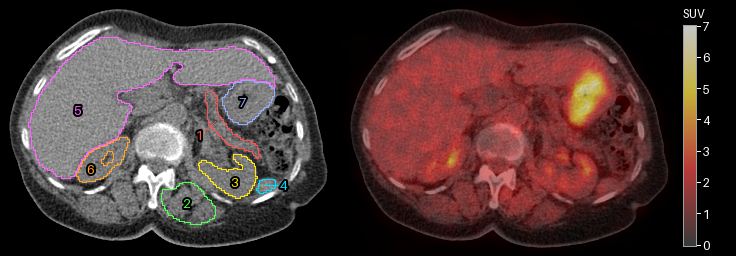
FDG PET/CT, transverse slice; left: CT; right: fused PET/CT.
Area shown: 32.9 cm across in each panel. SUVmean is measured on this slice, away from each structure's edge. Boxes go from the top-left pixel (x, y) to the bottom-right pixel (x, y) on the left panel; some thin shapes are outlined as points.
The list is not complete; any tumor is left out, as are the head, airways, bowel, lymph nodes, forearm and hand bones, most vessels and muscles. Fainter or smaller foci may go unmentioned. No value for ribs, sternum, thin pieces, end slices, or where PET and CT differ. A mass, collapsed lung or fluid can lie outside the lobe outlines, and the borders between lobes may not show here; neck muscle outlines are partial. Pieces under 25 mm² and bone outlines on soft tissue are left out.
Abdominal level.
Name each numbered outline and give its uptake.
1: pancreas, SUVmean 1.6
2: left deep back muscles, SUVmean 1.5
3: left kidney, SUVmean 2.2
4: spleen
5: liver, SUVmean 1.8
6: right kidney, SUVmean 2.3
7: stomach, SUVmean 4.4
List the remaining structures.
Right adrenal gland: (125, 119) to (132, 125)
Aorta: (162, 102) to (186, 124); SUVmean 1.7
Inferior vena cava: (132, 96) to (160, 115); SUVmean 1.4
Portal and splenic vein: (210, 128) to (217, 136)
Right deep back muscles: (79, 180) to (146, 221); SUVmean 1.3
Left psoas: (187, 152) to (192, 165)
Right psoas: (128, 151) to (132, 159)
Vertebrae (parts of two levels): (150, 123) to (183, 159) and (133, 165) to (146, 182) and (167, 168) to (174, 188) and (142, 169) to (166, 207)
Right ribs: (58, 40) to (80, 58) and (35, 77) to (46, 93) and (22, 128) to (27, 147) and (48, 177) to (63, 187) and (84, 186) to (103, 193)
Left ribs: (287, 83) to (297, 101) and (296, 122) to (301, 138) and (290, 159) to (300, 179) and (253, 191) to (274, 202) and (213, 194) to (231, 202)
Increased uptake in or close to the right kidney lies at (107, 157) to (112, 164); peak SUV 4.9 in this picture.